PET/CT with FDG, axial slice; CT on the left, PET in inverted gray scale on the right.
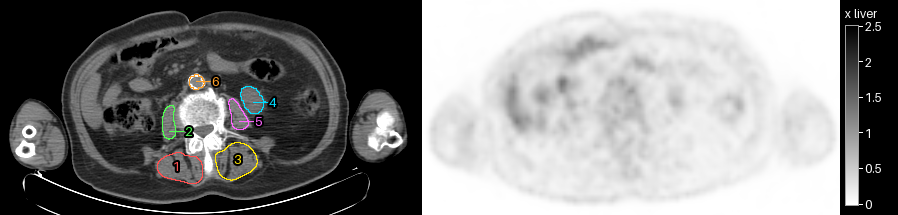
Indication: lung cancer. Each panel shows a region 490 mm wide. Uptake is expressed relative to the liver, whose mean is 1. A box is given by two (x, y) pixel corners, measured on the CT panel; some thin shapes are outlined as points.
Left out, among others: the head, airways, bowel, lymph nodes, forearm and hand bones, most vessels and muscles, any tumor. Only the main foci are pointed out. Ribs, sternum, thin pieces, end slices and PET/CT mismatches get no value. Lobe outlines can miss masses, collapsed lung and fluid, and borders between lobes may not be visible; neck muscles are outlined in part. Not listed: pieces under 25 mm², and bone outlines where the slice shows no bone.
Abdominal level.
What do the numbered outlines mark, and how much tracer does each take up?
1: right deep back muscles, mean uptake 0.3 times the liver's
2: right psoas, mean uptake 0.3 times the liver's
3: left deep back muscles, mean uptake 0.3 times the liver's
4: left kidney
5: left psoas, mean uptake 0.3 times the liver's
6: aorta
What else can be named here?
Vertebrae (parts of two levels): (179, 93)-(245, 153) and (207, 138)-(218, 149) and (193, 139)-(201, 151) and (206, 150)-(211, 164) and (205, 162)-(211, 171); mean uptake 0.5 times the liver's